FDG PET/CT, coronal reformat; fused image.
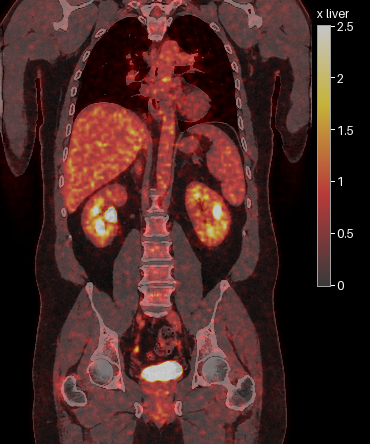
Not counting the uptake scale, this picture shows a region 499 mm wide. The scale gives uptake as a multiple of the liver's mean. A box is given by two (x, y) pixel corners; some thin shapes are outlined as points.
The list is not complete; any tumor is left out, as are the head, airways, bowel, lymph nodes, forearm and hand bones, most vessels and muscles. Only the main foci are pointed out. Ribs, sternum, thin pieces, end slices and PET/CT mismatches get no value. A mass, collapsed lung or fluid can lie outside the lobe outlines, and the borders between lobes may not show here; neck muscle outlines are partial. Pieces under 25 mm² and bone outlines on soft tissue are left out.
The plane lies in the middle of the trunk.
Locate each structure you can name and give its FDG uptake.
Left adrenal gland: (182, 160)-(185, 165). The right adrenal gland is at (130, 159)-(140, 175). The urinary bladder is at (143, 360)-(174, 377), peak above 2.5 times the liver's mean, the top of the scale. The left kidney is at (185, 180)-(229, 244), mean uptake 1.4 times the liver's. Right kidney, (81, 183)-(125, 247), mean uptake 1.3 times the liver's. Liver, (63, 101)-(148, 213), here 1.0 times the whole liver's mean. The left lower lobe is at outline (213, 104) (224, 105) (235, 113) (237, 129) (223, 119) (204, 119) (183, 129) (180, 128) (179, 120) (193, 123) (203, 118). Right lower lobe (75, 80)-(146, 115): mean uptake 0.2 times the liver's. The right middle lobe is at (81, 73)-(125, 83). The left upper lobe is at (168, 15)-(235, 112), mean uptake 0.2 times the liver's. The right upper lobe is at (82, 16)-(150, 74), mean uptake 0.2 times the liver's. Spleen (190, 124)-(244, 205): mean uptake 0.7 times the liver's. The stomach is at (179, 135)-(198, 152), mean uptake 0.6 times the liver's. The myocardium is at (183, 89)-(210, 119), mean uptake 0.5 times the liver's. The left atrium is at (154, 84)-(164, 93). The left ventricle is at (191, 100)-(195, 104). The aorta is at (156, 94)-(174, 192) and (160, 40)-(178, 80), mean uptake 0.8 times the liver's. Left iliac vein, (166, 310)-(180, 329), mean uptake 0.7 times the liver's. Inferior vena cava at (143, 123)-(148, 138). Pulmonary artery (175, 54)-(187, 65): mean uptake 0.9 times the liver's. Left gluteus maximus, (235, 423)-(252, 443), mean uptake 0.2 times the liver's. Right gluteus maximus, (63, 423)-(79, 443), mean uptake 0.2 times the liver's. The left gluteus medius is at (220, 289)-(257, 372), mean uptake 0.3 times the liver's. Right gluteus medius (58, 291)-(90, 377): mean uptake 0.2 times the liver's. Left gluteus minimus outline (216, 321) (221, 321) (224, 325) (229, 347) (241, 366) (240, 370) (233, 368) (230, 359) (216, 339) (216, 333) (214, 332): mean uptake 0.3 times the liver's. The right gluteus minimus is at outline (93, 320) (98, 333) (96, 347) (81, 372) (74, 375) (72, 374) (77, 368) (88, 342) (90, 325), mean uptake 0.3 times the liver's. The left iliopsoas is at (171, 224)-(215, 330), mean uptake 0.2 times the liver's. Right iliopsoas (93, 231)-(140, 332): mean uptake 0.2 times the liver's. Left ilium and acetabulum, outline (222, 279) (228, 281) (229, 287) (221, 296) (215, 310) (213, 329) (216, 343) (224, 353) (224, 359) (213, 359) (202, 367) (200, 372) (209, 380) (209, 384) (198, 384) (193, 388) (192, 380) (197, 349) (196, 333) (210, 319) (216, 300) (221, 292), mean uptake 0.3 times the liver's. The left inferior pubic (ischiopubic) ramus is at (174, 400)-(181, 414). Right ilium and acetabulum outline (87, 281) (92, 284) (90, 292) (104, 322) (115, 331) (117, 336) (118, 364) (120, 365) (123, 389) (118, 387) (108, 388) (107, 383) (112, 378) (112, 370) (106, 363) (93, 362) (91, 360) (90, 356) (98, 344) (99, 323) (91, 308) (90, 300) (84, 287): mean uptake 0.4 times the liver's. Right inferior pubic (ischiopubic) ramus: (133, 401)-(142, 415). Sacrum at (145, 311)-(165, 315). Left femur (202, 356)-(254, 409): mean uptake 0.1 times the liver's. Right femur (87, 359)-(112, 385) and (61, 375)-(86, 405): mean uptake 0.1 times the liver's. Left scapula outline (229, 0) (243, 4) (249, 1) (256, 13) (261, 15) (260, 25) (249, 25) (246, 11): mean uptake 0.3 times the liver's. Right scapula, outline (60, 0) (66, 0) (70, 4) (82, 4) (88, 0) (90, 2) (70, 10) (66, 19) (66, 27) (64, 29) (61, 27) (55, 29) (53, 21) (60, 19) (63, 15), mean uptake 0.3 times the liver's. Vertebrae (parts of 8 levels), (129, 0)-(153, 10) and (157, 0)-(181, 10) and (143, 11)-(165, 37) and (152, 38)-(159, 39) and (152, 194)-(156, 198) and (149, 203)-(160, 210) and (143, 215)-(167, 234) and (141, 240)-(171, 259) and (138, 264)-(174, 283) and (138, 285)-(174, 304), mean uptake 0.6 times the liver's. The right ribs are at (138, 15)-(145, 22) and (94, 29)-(104, 37) and (82, 51)-(89, 60) and (74, 70)-(79, 79) and (71, 88)-(75, 95) and (68, 104)-(74, 114) and (65, 124)-(70, 137) and (63, 148)-(67, 160) and (59, 176)-(62, 187) and (61, 209)-(64, 215) and (68, 235)-(70, 239). Left ribs: (167, 16)-(171, 24) and (210, 24)-(219, 30) and (224, 45)-(231, 53) and (232, 61)-(237, 72) and (235, 80)-(239, 89) and (236, 99)-(240, 108) and (238, 118)-(242, 129) and (241, 138)-(246, 152) and (246, 168)-(250, 178) and (247, 199)-(249, 207).
Increased uptake in or close to the left kidney lies at (195, 194)-(198, 197), (208, 229)-(212, 235) and (213, 204)-(221, 218); highest among them: peak above 2.5 times the liver's mean, the top of the scale. On PET there is increased uptake at (91, 205)-(100, 214), (95, 219)-(107, 234) and (104, 208)-(115, 222), in or next to the right kidney (brightest of these: peak above 2.5 times the liver's mean, the top of the scale).